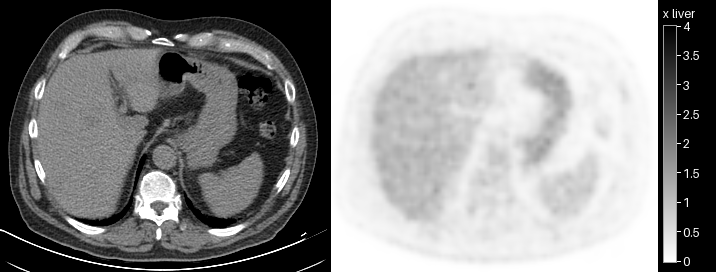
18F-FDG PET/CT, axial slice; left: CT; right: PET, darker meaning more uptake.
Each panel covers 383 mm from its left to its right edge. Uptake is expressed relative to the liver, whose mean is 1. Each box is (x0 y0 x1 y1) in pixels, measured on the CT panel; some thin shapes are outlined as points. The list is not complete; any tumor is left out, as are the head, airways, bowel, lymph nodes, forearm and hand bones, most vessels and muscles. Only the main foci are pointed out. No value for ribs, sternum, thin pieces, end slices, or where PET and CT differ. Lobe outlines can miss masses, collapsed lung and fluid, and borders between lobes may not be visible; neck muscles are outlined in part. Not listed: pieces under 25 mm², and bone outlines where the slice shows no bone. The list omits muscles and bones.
Level of the lung bases and upper abdomen.
Liver, (37 49 163 218), mean uptake on this slice 1.0 times the whole liver's mean. The lower lobe of the left lung is at outline 186,199 190,201 194,209 204,216 215,219 232,219 234,221 225,226 210,226 197,218 188,206. Lower lobe of the right lung at (95 202 130 224) and (139 159 143 172). Spleen (199 152 262 217): about 0.7 x liver. Stomach with its contents (156 51 237 168): about 0.9 x liver. The aorta is at (153 145 176 169), about 0.8 x liver. IVC at (132 131 143 140). Portal or splenic vein at (118 100 126 113).